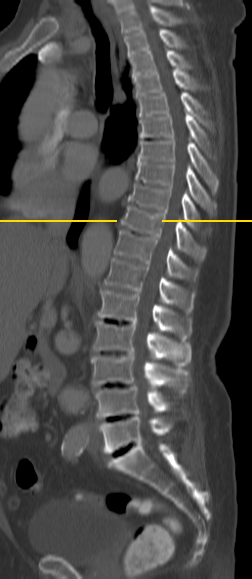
The yellow line on this side view shows where the following axial slice lies.
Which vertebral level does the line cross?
The line crosses the T10 vertebral body.
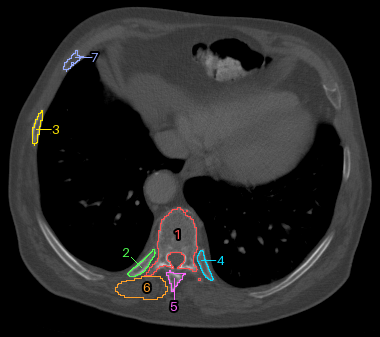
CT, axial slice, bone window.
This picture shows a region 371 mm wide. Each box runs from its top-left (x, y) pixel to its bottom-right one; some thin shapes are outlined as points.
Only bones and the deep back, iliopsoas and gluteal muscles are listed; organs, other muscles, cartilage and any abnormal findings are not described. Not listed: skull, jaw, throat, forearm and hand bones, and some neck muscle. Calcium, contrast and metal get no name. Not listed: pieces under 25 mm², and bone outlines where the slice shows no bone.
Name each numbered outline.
1: T10
2: right rib
3: right rib
4: left rib
5: T9
6: right paraspinal muscles
7: right rib
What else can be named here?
Left paraspinal muscles: (178, 280) to (233, 306)
Right rib: outline (38, 219) (78, 264) (102, 275) (103, 279) (86, 279) (67, 265) (46, 239)
Left ribs: (326, 84) to (340, 108) and (343, 147) to (350, 180) and outline (331, 235) (324, 251) (293, 282) (263, 297) (249, 295) (265, 292) (287, 280)